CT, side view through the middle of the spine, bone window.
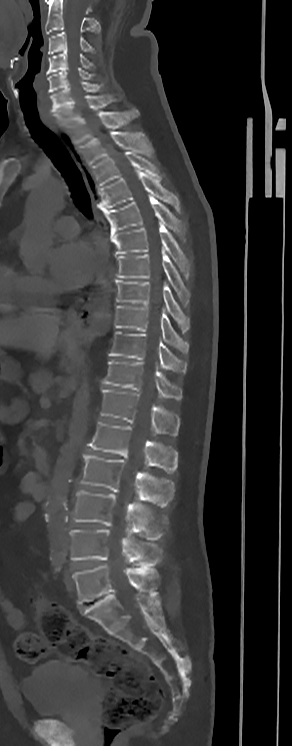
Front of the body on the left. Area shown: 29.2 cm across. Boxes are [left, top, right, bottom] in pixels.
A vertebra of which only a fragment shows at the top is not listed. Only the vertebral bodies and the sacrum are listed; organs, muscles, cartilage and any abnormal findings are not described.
C2 at [45, 0, 63, 31] (only partly shown). The C3 vertebra is at [48, 32, 66, 51]. The C4 vertebra is at [50, 52, 66, 69]. C5: [49, 70, 67, 87]. C6: [52, 88, 70, 105]. C7 at [56, 102, 75, 122]. T1 at [69, 118, 89, 140]. T2 at [81, 138, 103, 159]. T3 at [94, 158, 119, 180]. The T4 vertebra is at [101, 178, 130, 205]. The T5 vertebra is at [105, 202, 142, 228]. T6 at [112, 228, 147, 251]. The T7 vertebra is at [118, 255, 149, 275]. The T8 vertebra is at [117, 280, 149, 301]. The T9 vertebra is at [115, 304, 147, 327]. T10 at [112, 332, 146, 357]. T11 at [108, 360, 143, 387]. T12: [102, 388, 139, 418]. L1 at [92, 424, 131, 453]. L2 at [82, 454, 122, 489]. L3: [74, 490, 114, 522]. L4: [72, 528, 108, 557]. L5 at [74, 564, 110, 601]. Sacrum and coccyx at [82, 588, 191, 731].